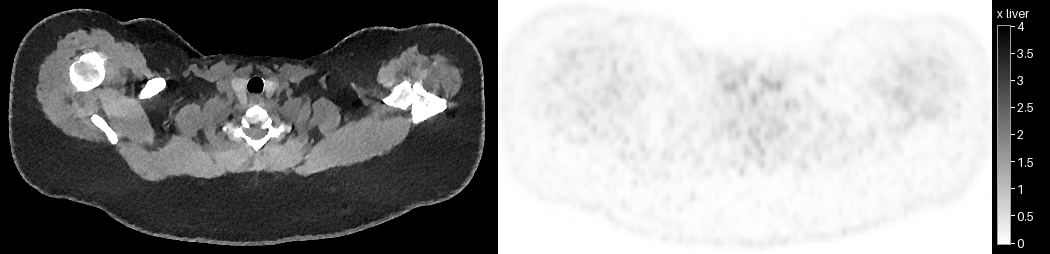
[18F]FDG PET/CT, transverse slice; CT on the left, PET in inverted gray scale on the right.
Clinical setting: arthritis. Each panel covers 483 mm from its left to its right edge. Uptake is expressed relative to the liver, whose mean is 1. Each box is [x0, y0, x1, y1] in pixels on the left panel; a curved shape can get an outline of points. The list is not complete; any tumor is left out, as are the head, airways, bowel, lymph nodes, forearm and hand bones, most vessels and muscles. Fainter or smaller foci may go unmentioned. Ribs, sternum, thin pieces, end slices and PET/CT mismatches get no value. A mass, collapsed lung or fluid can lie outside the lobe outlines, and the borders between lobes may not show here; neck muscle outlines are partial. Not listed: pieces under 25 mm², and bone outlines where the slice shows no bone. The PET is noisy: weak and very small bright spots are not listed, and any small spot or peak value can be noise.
Lower neck.
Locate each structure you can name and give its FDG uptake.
Outlined structures:
- Left thyroid lobe: [265, 79, 277, 97]
- Right thyroid lobe: [232, 78, 247, 101]
- Left deep back muscles (part): [264, 143, 290, 169]; mean uptake 0.3 times the liver's
- Right deep back muscles (part): [221, 142, 250, 167]; mean uptake 0.2 times the liver's
- Left clavicle: [374, 82, 413, 107]; mean uptake 0.6 times the liver's
- Right clavicle: [140, 75, 168, 97]
- Right humerus: [67, 49, 109, 92]; mean uptake 0.3 times the liver's
- Left scapula: [409, 76, 445, 127]; mean uptake 0.5 times the liver's
- Right scapula: [93, 115, 118, 146]
- Cervical vertebrae (parts of two levels): [251, 107, 261, 112] and outline 243,118 254,127 268,118 272,127 285,125 288,129 255,152 241,138 222,131 226,124 239,128